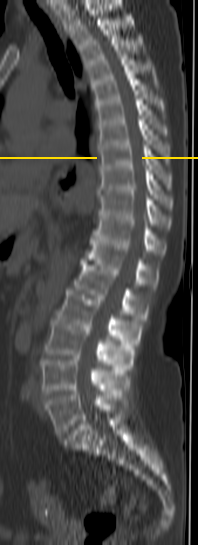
Sagittal CT along the spine; the yellow line, broken over the vertebra, marks the level of the next picture.
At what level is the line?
The slice is at T8.
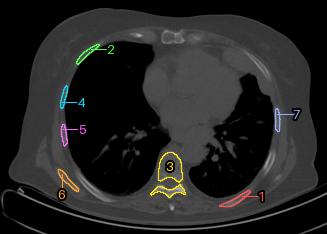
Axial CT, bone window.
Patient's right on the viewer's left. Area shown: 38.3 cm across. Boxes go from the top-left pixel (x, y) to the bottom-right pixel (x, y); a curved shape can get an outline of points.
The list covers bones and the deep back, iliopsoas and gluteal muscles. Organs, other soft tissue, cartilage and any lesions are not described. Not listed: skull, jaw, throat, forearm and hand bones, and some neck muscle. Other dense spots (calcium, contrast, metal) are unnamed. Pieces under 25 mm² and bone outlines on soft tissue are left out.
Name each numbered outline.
1: left 8th rib
2: right 5th rib
3: T8 vertebra
4: right 6th rib
5: right 7th rib
6: right scapula
7: left 6th rib
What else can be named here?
Left 5th rib: (246, 52) to (270, 79)
Left 7th rib: (263, 151) to (274, 174)
Right 8th rib: outline (77, 173) (93, 188) (112, 201) (104, 201) (90, 192) (82, 184)
Sternum: (161, 30) to (183, 43)
Left deep back muscles: (174, 196) to (202, 211)
Right deep back muscles: (138, 195) to (166, 209)